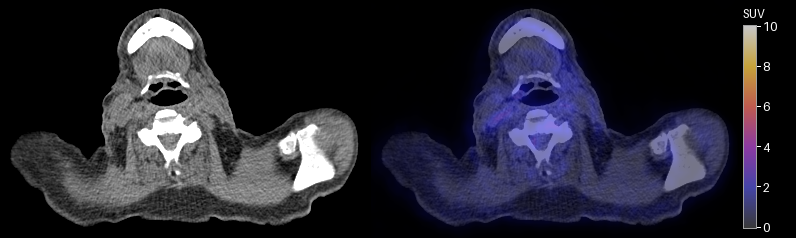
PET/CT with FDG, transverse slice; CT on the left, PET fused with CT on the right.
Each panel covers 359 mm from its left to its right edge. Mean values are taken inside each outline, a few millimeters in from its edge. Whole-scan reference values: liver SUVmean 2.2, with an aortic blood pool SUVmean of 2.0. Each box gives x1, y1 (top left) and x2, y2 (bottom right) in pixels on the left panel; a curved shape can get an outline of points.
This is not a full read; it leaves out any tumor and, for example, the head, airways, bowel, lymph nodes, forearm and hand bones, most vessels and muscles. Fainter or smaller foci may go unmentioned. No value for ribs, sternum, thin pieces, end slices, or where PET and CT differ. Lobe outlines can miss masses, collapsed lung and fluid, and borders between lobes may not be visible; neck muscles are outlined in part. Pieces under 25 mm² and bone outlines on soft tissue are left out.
Level of the middle cervical spine.
[{"structure": "left deep back muscles (part)", "location": "x1=183 y1=156 x2=202 y2=179", "uptake": "SUVmean 1.3"}, {"structure": "right deep back muscles (part)", "location": "x1=143 y1=168 x2=159 y2=181"}, {"structure": "left clavicle", "location": "x1=279 y1=133 x2=296 y2=152"}, {"structure": "left scapula", "location": "x1=293 y1=125 x2=332 y2=190", "uptake": "SUVmean 0.6"}, {"structure": "cervical vertebrae (parts of two levels)", "location": "x1=156 y1=110 x2=176 y2=118 and outline 179,114 185,127 195,122 199,136 193,141 183,142 176,161 171,158 166,167 160,148 156,144 146,144 139,131 143,128 150,131 156,120 173,122", "uptake": "SUVmean 1.6"}]